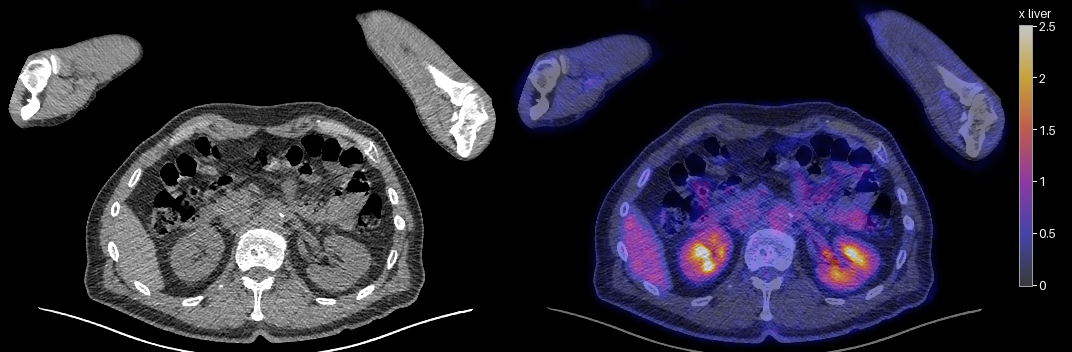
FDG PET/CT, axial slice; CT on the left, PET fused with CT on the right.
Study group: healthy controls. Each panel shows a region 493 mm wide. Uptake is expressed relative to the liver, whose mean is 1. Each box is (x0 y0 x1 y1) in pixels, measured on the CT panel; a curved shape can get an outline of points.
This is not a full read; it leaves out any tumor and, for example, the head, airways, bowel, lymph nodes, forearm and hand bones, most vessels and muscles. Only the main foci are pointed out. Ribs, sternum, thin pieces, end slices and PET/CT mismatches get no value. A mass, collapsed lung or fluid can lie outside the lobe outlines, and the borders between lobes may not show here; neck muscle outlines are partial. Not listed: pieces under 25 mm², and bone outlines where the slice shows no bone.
The slice passes through the abdomen.
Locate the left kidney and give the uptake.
At (307 236 370 290); about 1.4 x liver.
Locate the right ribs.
At (129 169 139 185) and (111 203 119 216) and (109 243 117 261) and (135 282 150 294) and (183 295 202 305).
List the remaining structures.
Left humerus: (451 93 487 156); about 0.1 x liver
IVC: (222 208 248 226); about 0.7 x liver
Left paraspinal muscles: (263 289 330 325); about 0.2 x liver
Right humerus: (20 59 51 119); about 0.2 x liver
Right paraspinal muscles: (186 289 251 324); about 0.2 x liver
Liver: (115 205 165 290); here 0.9 times the whole liver's mean
Left ribs: (367 145 376 160) and (389 189 397 204) and (395 217 404 228) and (388 251 396 268) and (357 286 373 299) and (315 298 334 304)
Pancreas: (215 190 249 213); about 0.6 x liver
Vertebra: (235 229 285 270) and outline 243,277 257,283 271,278 270,287 260,291 259,308 262,314 260,319 252,317 255,308 254,289 244,285; about 0.5 x liver
Right psoas muscle: (228 258 233 270)
Right kidney: (172 228 223 281); about 1.5 x liver
Aorta: (259 205 283 227); about 0.8 x liver
On PET there is increased uptake at (336 247 353 263), in or next to the left kidney (peak above the display maximum of 2.5 x liver). On PET there is increased uptake at (185 245 204 271), in or next to the right kidney (peak above the display maximum of 2.5 x liver).